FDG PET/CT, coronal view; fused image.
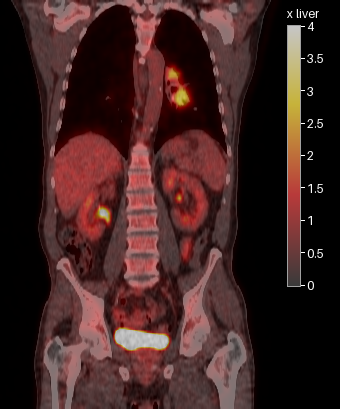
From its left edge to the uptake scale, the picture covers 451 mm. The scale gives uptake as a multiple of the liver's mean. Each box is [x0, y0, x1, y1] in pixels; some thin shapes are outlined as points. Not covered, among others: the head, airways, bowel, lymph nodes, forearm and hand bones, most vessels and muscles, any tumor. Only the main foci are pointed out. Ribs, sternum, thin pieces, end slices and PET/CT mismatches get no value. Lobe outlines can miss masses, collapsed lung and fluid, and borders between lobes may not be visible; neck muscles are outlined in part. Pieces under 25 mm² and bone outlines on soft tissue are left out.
The plane lies in the middle of the trunk.
The right adrenal gland is at [109, 162, 121, 177]. Urinary bladder [116, 331, 166, 349]: peak above 4 times the liver's mean, the top of the scale. The left kidney is at [163, 169, 207, 230], mean uptake 1.1 times the liver's. The right kidney is at [76, 184, 115, 239], mean uptake 1.3 times the liver's. Liver, [56, 134, 119, 218], here 1.1 times the whole liver's mean. Left lower lobe [154, 66, 225, 152]: mean uptake 0.3 times the liver's. Right lower lobe [56, 62, 133, 158]: mean uptake 0.3 times the liver's. Left upper lobe [155, 9, 213, 80]: mean uptake 0.2 times the liver's. The right upper lobe is at [70, 6, 134, 80], mean uptake 0.2 times the liver's. The spleen is at [176, 131, 224, 189], mean uptake 0.8 times the liver's. Stomach, [161, 140, 187, 158], mean uptake 0.8 times the liver's. Aorta [143, 50, 164, 136]: mean uptake 0.8 times the liver's. Left deep back muscles at [155, 0, 165, 2]. Right deep back muscles at [136, 0, 140, 2]. Left gluteus medius [210, 259, 239, 330]: mean uptake 0.3 times the liver's. Right gluteus medius, [45, 275, 69, 339], mean uptake 0.4 times the liver's. Left gluteus minimus at outline 206,284 210,284 209,305 214,321 219,328 218,333 212,330 202,302. Right gluteus minimus [64, 287, 82, 336]: mean uptake 0.5 times the liver's. Left psoas [156, 194, 178, 271]: mean uptake 0.3 times the liver's. The left iliacus is at [180, 265, 206, 292], mean uptake 0.3 times the liver's. Right psoas, [104, 200, 126, 280], mean uptake 0.3 times the liver's. Right iliopsoas [81, 284, 107, 296]: mean uptake 0.5 times the liver's. Left ilium and acetabulum, outline 211,250 219,250 221,255 216,259 214,268 211,269 208,275 201,297 201,308 203,309 203,314 206,315 209,330 199,337 201,346 197,352 194,352 193,355 180,355 180,340 185,321 183,297 206,274, mean uptake 0.7 times the liver's. Left inferior pubic (ischiopubic) ramus at [163, 365, 173, 377]. The right ilium and acetabulum are at outline 60,259 68,259 69,268 77,283 88,293 92,293 93,297 98,297 99,300 102,300 102,317 107,331 111,355 104,355 103,358 93,355 94,340 91,336 81,336 80,325 83,317 83,306 71,281 65,277 60,268 57,268, mean uptake 0.8 times the liver's. The right inferior pubic (ischiopubic) ramus and ischium are at [119, 368, 128, 380]. The sacrum is at [129, 278, 156, 286]. Left clavicle at [203, 0, 209, 2]. Left femur [207, 334, 245, 408] and [195, 331, 209, 346]: mean uptake 0.3 times the liver's. The right femur is at [44, 331, 96, 408], mean uptake 0.3 times the liver's. Left humerus at [229, 3, 236, 11]. Right humerus [44, 0, 65, 15]: mean uptake 0.2 times the liver's. Left scapula [201, 9, 233, 43]: mean uptake 0.5 times the liver's. Right scapula [54, 0, 89, 30]: mean uptake 0.7 times the liver's. Vertebrae (parts of 12 levels) [144, 0, 151, 2] and [128, 0, 144, 11] and [149, 3, 166, 11] and [136, 19, 154, 33] and [138, 34, 151, 49] and [140, 50, 146, 55] and [134, 144, 145, 152] and [130, 153, 149, 168] and [127, 172, 151, 189] and [127, 190, 155, 211] and [127, 212, 157, 230] and [126, 234, 157, 255] and [125, 256, 157, 274]: mean uptake 1.0 times the liver's. The right ribs are at outline 118,0 127,0 127,5 109,5 108,8 104,8 103,11 100,11 99,15 96,15 96,12 101,8 101,6 104,5 104,3 117,3 and [132, 16, 135, 24] and [79, 28, 85, 40] and [71, 50, 75, 58] and [66, 66, 70, 71] and [63, 81, 67, 90] and [60, 100, 64, 108] and [56, 119, 60, 130] and [51, 144, 53, 155] and [51, 178, 53, 186]. Left ribs: outline 168,3 176,3 177,6 185,6 186,9 190,9 193,18 190,18 189,15 185,15 184,11 179,11 178,8 166,8 and [156, 19, 159, 24] and [202, 31, 207, 43] and [210, 53, 214, 61] and [214, 69, 217, 77] and [217, 84, 220, 93] and [219, 103, 222, 115] and [223, 125, 226, 133] and [227, 147, 230, 155] and [226, 175, 229, 183].
Increased uptake in or close to the left kidney lies at [177, 194, 181, 199]; peak uptake 2.7 times the liver's mean. On PET there is increased uptake at [97, 206, 110, 221], in or next to the right kidney (peak above 4 times the liver's mean, the top of the scale).
Increased uptake in the chest, left of the midline covers [167, 66, 190, 108] (peak uptake 3.0 times the liver's mean).